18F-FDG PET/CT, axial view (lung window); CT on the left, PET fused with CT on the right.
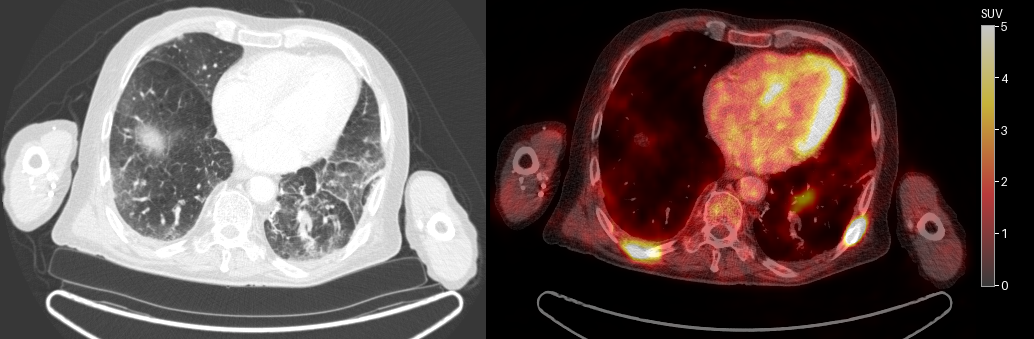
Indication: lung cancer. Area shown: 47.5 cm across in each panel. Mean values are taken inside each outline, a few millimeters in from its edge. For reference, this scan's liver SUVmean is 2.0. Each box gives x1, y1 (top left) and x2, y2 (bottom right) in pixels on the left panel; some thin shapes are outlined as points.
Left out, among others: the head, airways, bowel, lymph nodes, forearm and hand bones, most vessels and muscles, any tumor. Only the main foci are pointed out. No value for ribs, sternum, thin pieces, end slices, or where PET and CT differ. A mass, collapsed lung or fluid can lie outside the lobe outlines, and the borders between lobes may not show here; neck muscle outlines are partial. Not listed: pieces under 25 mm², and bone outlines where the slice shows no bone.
Chest.
Anatomy and uptake:
- Left lower lobe: x1=264 y1=161 x2=372 y2=258; SUVmean about 0.6 outside the focus, well below the liver
- Right lower lobe: x1=109 y1=60 x2=233 y2=242; SUVmean about 0.6, well below the liver
- Right middle lobe: x1=138 y1=32 x2=242 y2=101; SUVmean about 0.4, well below the liver
- Left upper lobe: x1=329 y1=80 x2=384 y2=170 and x1=327 y1=162 x2=339 y2=170 and x1=315 y1=158 x2=325 y2=166 and x1=351 y1=163 x2=364 y2=173; SUVmean about 0.6, well below the liver
- Myocardium: outline 318,55 334,55 350,66 356,77 356,97 347,122 334,141 317,153 303,156 301,149 322,137 340,111 346,93 343,72 336,65 323,62 305,77 291,101 272,111 268,117 266,106 298,69; SUVmean about 4.3, well above the liver
- Left atrium: x1=240 y1=123 x2=299 y2=168; SUVmean about 2.4, above the liver
- Right atrium: x1=212 y1=72 x2=262 y2=144; SUVmean about 2.0, similar to the liver
- Left ventricle: x1=269 y1=63 x2=345 y2=150; SUVmean about 2.9, above the liver
- Right ventricle: x1=241 y1=51 x2=314 y2=108; SUVmean about 2.2, similar to the liver
- Aorta: x1=249 y1=177 x2=274 y2=202; SUVmean about 2.0, similar to the liver
- Left deep back muscles: x1=231 y1=252 x2=268 y2=274; SUVmean about 1.0
- Right deep back muscles: x1=181 y1=248 x2=220 y2=267; SUVmean about 1.1
- Left humerus: x1=427 y1=213 x2=454 y2=240; SUVmean about 0.6
- Right humerus: x1=23 y1=146 x2=48 y2=176; SUVmean about 0.6
- Sternum: x1=238 y1=30 x2=281 y2=46
- Vertebrae (parts of two levels): x1=195 y1=191 x2=260 y2=259 and x1=221 y1=251 x2=230 y2=271; SUVmean about 2.1
- Right ribs: x1=121 y1=51 x2=143 y2=87 and x1=102 y1=113 x2=111 y2=138 and x1=100 y1=157 x2=108 y2=183 and x1=107 y1=209 x2=126 y2=241 and x1=158 y1=242 x2=182 y2=256
- Left ribs: x1=352 y1=53 x2=369 y2=81 and x1=381 y1=106 x2=388 y2=140 and x1=369 y1=179 x2=383 y2=213 and x1=343 y1=226 x2=369 y2=257 and outline 262,245 277,259 301,270 304,274 302,276 292,275 280,269 267,257 261,255
There is a focus of increased uptake at the edge of a left rib (peak over SUV 5, where the scale ends), at x1=354 y1=214 x2=377 y2=245. There is a focus of increased uptake in the chest, right of the midline, next to the right lower lobe and a right rib (peak over SUV 5, where the scale ends), at x1=131 y1=240 x2=170 y2=261. There is a focus of increased uptake at the edge of the left lower lobe (peak SUV 3.7 in this picture), at x1=304 y1=191 x2=322 y2=210.